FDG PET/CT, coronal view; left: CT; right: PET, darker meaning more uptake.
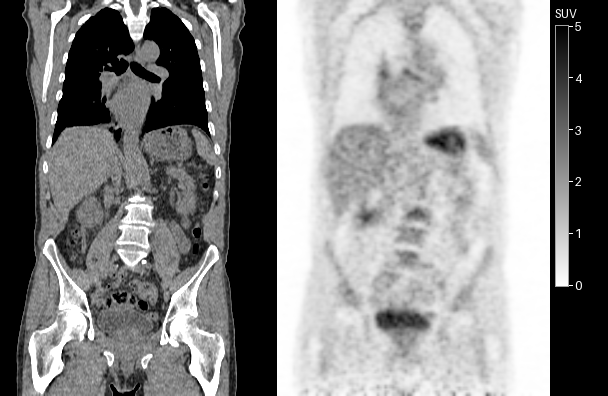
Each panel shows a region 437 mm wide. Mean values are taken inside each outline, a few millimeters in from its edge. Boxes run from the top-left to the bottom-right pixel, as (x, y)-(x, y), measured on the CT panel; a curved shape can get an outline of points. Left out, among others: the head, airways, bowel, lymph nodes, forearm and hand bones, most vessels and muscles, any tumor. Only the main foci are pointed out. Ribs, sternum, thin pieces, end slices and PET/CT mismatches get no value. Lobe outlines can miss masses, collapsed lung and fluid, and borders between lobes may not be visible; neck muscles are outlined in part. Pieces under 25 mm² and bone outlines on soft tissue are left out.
The plane lies in the middle of the trunk.
Left adrenal gland: (150, 156)-(156, 164). Urinary bladder, (97, 312)-(152, 331), peak SUV 4.8 in this picture. Left kidney, (166, 167)-(195, 213), SUVmean 1.7, similar to the liver. Right kidney, (76, 195)-(102, 226), SUVmean 2.4, above the liver. The liver is at (48, 128)-(114, 222), SUVmean 1.9. Left lower lobe, (143, 75)-(208, 134), SUVmean 0.5, well below the liver. Right lower lobe at (72, 109)-(109, 125) and (63, 77)-(86, 93) and (110, 128)-(119, 140) and (65, 126)-(69, 127). The right middle lobe is at (53, 83)-(105, 140), SUVmean 0.6, well below the liver. Left upper lobe, (144, 8)-(200, 93), SUVmean 0.5, well below the liver. The right upper lobe is at (65, 8)-(132, 83), SUVmean 0.6, well below the liver. Spleen (192, 128)-(213, 162): SUVmean 1.7, similar to the liver. Stomach (145, 126)-(191, 159): SUVmean 3.1; within 1 cm of its outline or inside it: peak above SUV 5, the top of the scale. The left atrium is at (112, 84)-(137, 113), SUVmean 1.7, similar to the liver. Aorta (123, 94)-(150, 189) and (141, 41)-(158, 63): SUVmean 1.6, below the liver. Left iliac artery at (142, 261)-(151, 267) and (161, 282)-(166, 288). Left iliac vein at (135, 265)-(144, 273) and (162, 289)-(168, 299). The right iliac vein is at outline (112, 255) (116, 255) (116, 260) (113, 263) (113, 269) (110, 269) (103, 277) (100, 277) (108, 263) (110, 262). Inferior vena cava, (110, 156)-(121, 190), SUVmean 1.8, similar to the liver. Pulmonary artery, (102, 75)-(116, 89) and (149, 66)-(168, 78), SUVmean 1.9, similar to the liver. Left gluteus medius (206, 261)-(224, 327): SUVmean 0.7. Right gluteus medius (26, 255)-(47, 329): SUVmean 0.8. Left gluteus minimus (196, 274)-(212, 329): SUVmean 0.8. The right gluteus minimus is at (38, 267)-(59, 324), SUVmean 0.8. Left iliopsoas, (153, 220)-(204, 290), SUVmean 0.8. The right iliopsoas is at outline (117, 210) (119, 210) (120, 215) (117, 221) (116, 237) (113, 240) (113, 247) (104, 271) (97, 279) (90, 282) (86, 288) (81, 288) (65, 271) (60, 257) (68, 267) (85, 268) (87, 253) (95, 236) (102, 225), SUVmean 0.8. Left ilium and acetabulum, outline (210, 244) (215, 246) (217, 258) (205, 270) (196, 287) (194, 297) (196, 314) (194, 318) (181, 318) (171, 328) (172, 337) (177, 344) (170, 344) (169, 342) (161, 344) (162, 327) (172, 295) (200, 269), SUVmean 1.4. Left inferior pubic (ischiopubic) ramus at (141, 353)-(151, 369). Right ilium and acetabulum, outline (48, 238) (53, 240) (57, 258) (64, 271) (85, 293) (93, 339) (88, 339) (88, 330) (78, 316) (72, 312) (63, 312) (59, 309) (61, 296) (59, 278) (51, 261) (43, 252), SUVmean 1.4. Right inferior pubic (ischiopubic) ramus: (103, 351)-(113, 365). The left clavicle is at (195, 0)-(202, 1). The left femur is at (170, 315)-(223, 395), SUVmean 0.9. Right femur, (29, 310)-(86, 393), SUVmean 0.9. Left scapula outline (198, 2) (205, 2) (208, 9) (215, 11) (218, 19) (220, 60) (218, 83) (214, 59) (213, 32) (209, 24) (198, 14) and (228, 0)-(236, 1): SUVmean 1.2. Right scapula, outline (67, 0) (69, 8) (53, 28) (52, 61) (44, 102) (42, 100) (43, 77) (51, 33) (51, 11) (53, 9) (63, 9), SUVmean 1.2. Vertebrae (parts of 8 levels) (117, 0)-(128, 5) and (141, 0)-(150, 3) and (124, 4)-(146, 20) and (128, 23)-(144, 37) and (131, 36)-(140, 40) and (129, 193)-(144, 200) and (121, 205)-(153, 224) and (117, 225)-(149, 247) and (117, 250)-(146, 267): SUVmean 2.3. Right ribs: (104, 0)-(108, 3) and (110, 4)-(119, 8) and (79, 15)-(89, 23) and (123, 19)-(125, 23) and (68, 34)-(74, 40) and (63, 53)-(66, 63) and (59, 73)-(64, 82) and (56, 90)-(61, 100) and (51, 113)-(56, 123) and (47, 135)-(50, 145) and (43, 161)-(46, 172). Left ribs: (159, 0)-(168, 5) and (151, 0)-(157, 7) and (181, 19)-(191, 29) and (195, 39)-(199, 48) and (200, 60)-(204, 70) and (203, 81)-(207, 89) and (206, 101)-(210, 110) and (208, 122)-(213, 134) and (214, 143)-(219, 153) and (216, 167)-(219, 175) and (214, 191)-(217, 194).
On PET there is increased uptake at (108, 313)-(118, 326), (120, 315)-(126, 322) and (131, 317)-(136, 324), in or next to the urinary bladder (highest among them: peak SUV 4.8 in this picture).
Focal uptake in the chest, right of the midline, next to the right upper lobe and the pulmonary artery, at (103, 69)-(106, 74): peak SUV 3.1 in this picture. A focus of increased uptake lies in the chest, near the midline, at (127, 69)-(133, 74); peak SUV 3.1 in this picture. There is a focus of increased uptake in the chest, near the midline (peak SUV 2.9 in this picture), at (137, 77)-(141, 80).